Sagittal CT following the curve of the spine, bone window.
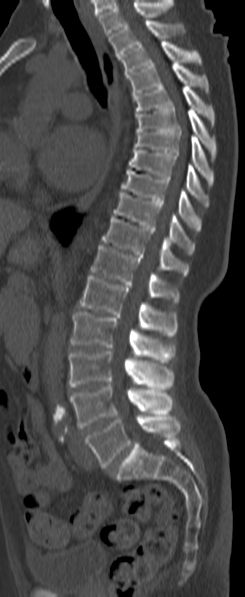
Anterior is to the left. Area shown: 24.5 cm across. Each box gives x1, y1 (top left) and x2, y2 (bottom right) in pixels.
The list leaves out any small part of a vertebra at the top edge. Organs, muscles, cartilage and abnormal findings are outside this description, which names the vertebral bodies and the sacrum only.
Vertebral levels from the top down:
C7: x1=95 y1=0 x2=115 y2=10 (cut by the top edge)
T1: x1=100 y1=10 x2=122 y2=31
T2: x1=110 y1=28 x2=135 y2=53
T3: x1=121 y1=49 x2=148 y2=70
T4: x1=131 y1=67 x2=158 y2=92
T5: x1=137 y1=89 x2=169 y2=110
T6: x1=139 y1=111 x2=177 y2=131
T7: x1=139 y1=132 x2=178 y2=152
T8: x1=133 y1=150 x2=174 y2=176
T9: x1=127 y1=174 x2=166 y2=200
T10: x1=118 y1=195 x2=157 y2=226
T11: x1=105 y1=219 x2=149 y2=252
T12: x1=94 y1=248 x2=138 y2=281
L1: x1=81 y1=278 x2=126 y2=311
L2: x1=71 y1=312 x2=115 y2=344
L3: x1=69 y1=352 x2=110 y2=383
L4: x1=71 y1=387 x2=115 y2=425
L5: x1=87 y1=421 x2=128 y2=463
Sacrum and coccyx: x1=114 y1=435 x2=202 y2=584